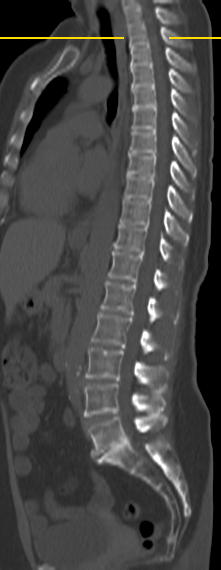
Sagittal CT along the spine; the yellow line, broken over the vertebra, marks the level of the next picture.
The slice is at T2.
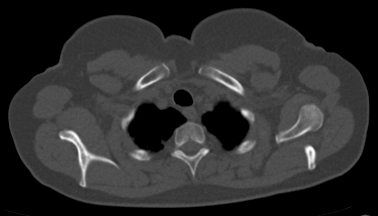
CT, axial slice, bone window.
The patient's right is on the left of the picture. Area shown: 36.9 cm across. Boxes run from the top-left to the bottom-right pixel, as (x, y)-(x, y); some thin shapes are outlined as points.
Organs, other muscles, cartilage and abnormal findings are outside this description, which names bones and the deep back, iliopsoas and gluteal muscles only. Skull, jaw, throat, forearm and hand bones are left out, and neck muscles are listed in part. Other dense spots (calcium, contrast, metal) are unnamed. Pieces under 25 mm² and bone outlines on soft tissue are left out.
Structures:
- T2 vertebra: (174, 122)-(204, 147) and outline (202, 148) (209, 150) (198, 160) (193, 175) (186, 161) (178, 156) (171, 155) (174, 150) (179, 150) (187, 156) (193, 156)
- Left 1st rib: (240, 108)-(253, 123)
- Left 2nd rib: (237, 140)-(255, 152)
- Right 1st rib: (122, 110)-(133, 129)
- Right 2nd rib: (130, 150)-(149, 159)
- Left clavicle: outline (207, 66) (234, 78) (242, 86) (244, 95) (208, 76) (204, 72)
- Right clavicle: (133, 65)-(167, 90)
- Left scapula: (276, 105)-(323, 168)
- Right scapula: outline (64, 129) (74, 130) (91, 151) (109, 159) (128, 175) (107, 162) (94, 161) (87, 168) (86, 185) (82, 186) (77, 149) (59, 137)
- Left deep back muscles: (199, 156)-(226, 178)
- Right deep back muscles: (157, 159)-(189, 181)